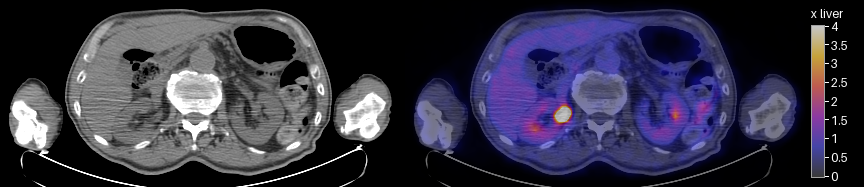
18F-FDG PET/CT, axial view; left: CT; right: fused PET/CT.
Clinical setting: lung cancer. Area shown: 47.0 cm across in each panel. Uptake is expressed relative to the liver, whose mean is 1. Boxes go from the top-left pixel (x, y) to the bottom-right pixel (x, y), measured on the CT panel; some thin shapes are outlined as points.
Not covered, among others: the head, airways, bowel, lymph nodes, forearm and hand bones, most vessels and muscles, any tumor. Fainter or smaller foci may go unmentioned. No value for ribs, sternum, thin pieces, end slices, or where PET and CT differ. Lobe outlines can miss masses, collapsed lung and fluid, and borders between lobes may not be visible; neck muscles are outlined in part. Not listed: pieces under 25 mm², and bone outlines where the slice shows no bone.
The slice passes through the abdomen.
| Structure | Location | Uptake |
|---|---|---|
| gallbladder | (119, 64) to (129, 77) | - |
| left kidney | (232, 94) to (283, 144) | mean uptake 1.3 times the liver's |
| right kidney | (112, 97) to (151, 143) | mean uptake 1.4 times the liver's |
| liver | outline (188, 18) (223, 23) (227, 27) (205, 32) (161, 52) (137, 47) (125, 50) (120, 55) (118, 75) (121, 78) (129, 77) (131, 99) (111, 127) (109, 137) (93, 130) (84, 116) (80, 99) (84, 81) (102, 44) (121, 28) (151, 27) | here 1.0 times the whole liver's mean |
| stomach | (232, 26) to (295, 68) | mean uptake 0.3 times the liver's |
| aorta | (189, 48) to (214, 72) | mean uptake 0.8 times the liver's |
| left deep back muscles | (199, 134) to (254, 164) | mean uptake 0.4 times the liver's |
| right deep back muscles | (133, 133) to (189, 162) | mean uptake 0.5 times the liver's |
| left psoas | (219, 108) to (224, 119) | - |
| right psoas | (170, 109) to (174, 116) | - |
| left humerus | (342, 93) to (385, 133) | mean uptake 0.1 times the liver's |
| right humerus | (12, 101) to (46, 147) | mean uptake 0.3 times the liver's |
| vertebra | (172, 97) to (218, 114) and (182, 121) to (207, 140) | - |
| right ribs | (77, 72) to (84, 82) and (74, 102) to (79, 115) and (95, 136) to (106, 145) and (135, 141) to (149, 148) | - |
| left ribs | (312, 68) to (319, 77) and (318, 85) to (323, 94) and (315, 113) to (320, 124) and (287, 142) to (299, 149) and (248, 148) to (263, 153) | - |
On PET there is increased uptake at (267, 110) to (273, 118), in or next to the left kidney (peak uptake 2.8 times the liver's mean). On PET there is increased uptake at (126, 125) to (133, 131) and (148, 104) to (166, 124), in or next to the right kidney (highest among them: peak above 4 times the liver's mean, the top of the scale).